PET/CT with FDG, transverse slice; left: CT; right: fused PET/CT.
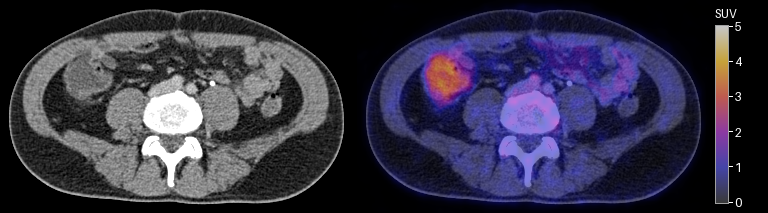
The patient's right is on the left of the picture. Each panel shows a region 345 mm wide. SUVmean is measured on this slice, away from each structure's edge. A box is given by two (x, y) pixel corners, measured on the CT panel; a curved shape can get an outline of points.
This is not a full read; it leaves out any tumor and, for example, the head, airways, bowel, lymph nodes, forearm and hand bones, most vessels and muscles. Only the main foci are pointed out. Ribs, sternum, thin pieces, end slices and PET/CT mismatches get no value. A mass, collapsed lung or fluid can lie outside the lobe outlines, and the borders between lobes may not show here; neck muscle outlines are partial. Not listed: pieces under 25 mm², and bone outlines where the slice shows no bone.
Abdominal level.
On this slice:
Left common iliac artery: (186, 83)-(197, 93)
Right common iliac artery: (167, 75)-(182, 87)
Right common iliac vein: (149, 83)-(166, 96)
Left deep back muscles: (180, 152)-(245, 194); SUVmean 0.7
Right deep back muscles: (98, 149)-(163, 193); SUVmean 0.6
Left psoas: (201, 86)-(237, 128); SUVmean 0.8
Right psoas: (107, 89)-(143, 134); SUVmean 0.7
Vertebrae (parts of two levels): (143, 91)-(202, 131) and (141, 137)-(157, 154) and (186, 137)-(202, 158) and outline (155, 142) (159, 143) (166, 154) (179, 151) (184, 143) (193, 148) (194, 156) (186, 154) (174, 165) (173, 185) (167, 182) (169, 171) (160, 155) (149, 154) (149, 148)